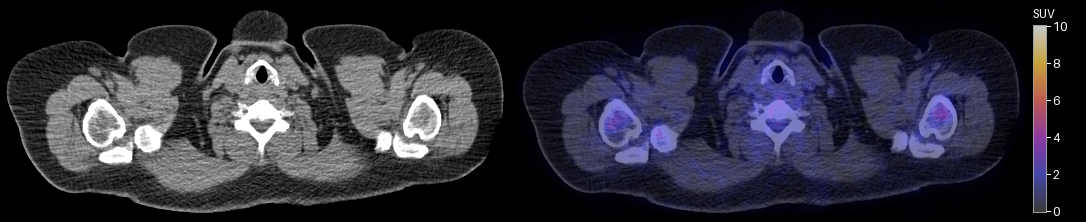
[18F]FDG PET/CT, transverse slice; left: CT; right: fused PET/CT.
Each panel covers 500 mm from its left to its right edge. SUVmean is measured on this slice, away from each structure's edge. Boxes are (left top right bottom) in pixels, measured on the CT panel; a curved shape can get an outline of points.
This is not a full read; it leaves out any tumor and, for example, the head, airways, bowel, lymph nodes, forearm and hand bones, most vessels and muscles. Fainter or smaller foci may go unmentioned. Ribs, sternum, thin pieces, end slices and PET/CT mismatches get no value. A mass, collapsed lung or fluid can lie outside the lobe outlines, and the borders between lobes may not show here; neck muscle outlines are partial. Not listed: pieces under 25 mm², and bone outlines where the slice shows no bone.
Lower neck.
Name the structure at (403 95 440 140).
Left humerus, mean SUV 2.1.
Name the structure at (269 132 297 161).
Left paraspinal muscles (part), mean SUV 1.0.
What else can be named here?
Left clavicle: (375 132 391 150)
Right humerus: (83 99 125 149); mean SUV 1.8
Right paraspinal muscles (part): (224 132 253 161); mean SUV 1.2
Right scapula: (100 137 134 163); mean SUV 1.3
Cervical vertebra: outline 260,100 270,103 277,111 293,112 290,116 279,112 278,117 288,127 275,130 263,143 262,151 260,142 250,131 235,127 244,120 232,113 240,110 238,103 251,106; mean SUV 2.3
Right clavicle: (134 126 165 151); mean SUV 2.2
Left scapula: (392 133 427 157); mean SUV 1.2